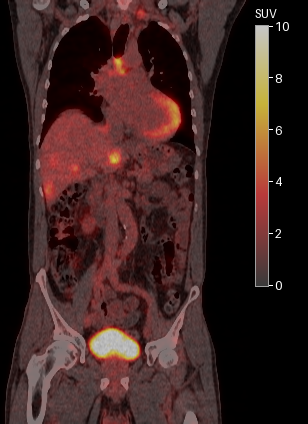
[18F]FDG PET/CT, coronal view; PET fused with CT.
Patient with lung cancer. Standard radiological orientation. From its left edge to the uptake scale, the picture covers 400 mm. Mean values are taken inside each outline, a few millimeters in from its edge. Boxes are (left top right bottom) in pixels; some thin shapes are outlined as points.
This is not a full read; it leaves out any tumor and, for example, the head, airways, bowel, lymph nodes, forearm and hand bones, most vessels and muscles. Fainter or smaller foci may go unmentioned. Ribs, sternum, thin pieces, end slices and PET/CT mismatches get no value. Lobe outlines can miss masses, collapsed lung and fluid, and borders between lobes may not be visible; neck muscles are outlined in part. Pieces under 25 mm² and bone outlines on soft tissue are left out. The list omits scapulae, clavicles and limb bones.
The plane lies in the middle of the trunk.
Anatomy and uptake:
Liver: (40 111 122 205); SUVmean about 2.1
Left lower lobe: (171 137 194 149)
Right lower lobe: outline 52,98 77,98 85,99 95,105 99,103 101,119 100,121 94,121 79,106 66,106 55,114 39,143 43,122 46,117 48,99; SUVmean about 0.6
Right middle lobe: (48 81 101 104); SUVmean about 0.6
Left upper lobe: (138 23 192 138); SUVmean about 0.5
Right upper lobe: (50 17 110 82); SUVmean about 0.4
Pancreas: (136 167 152 183); SUVmean about 1.6
Stomach: (128 143 179 175); SUVmean about 1.3
Myocardium: outline 153,94 159,94 171,99 176,103 180,114 180,123 176,132 165,140 145,140 135,132 135,128 138,128 148,135 162,135 171,127 174,121 174,114 169,105 161,100 150,98; SUVmean about 3.9
Left atrium: (109 86 148 125); SUVmean about 1.7
Right atrium: (105 107 121 127); SUVmean about 1.6
Left ventricle: (137 99 173 134); SUVmean about 2.4
Aorta: (115 188 137 252) and (123 54 141 65); SUVmean about 1.6
Left iliac or femoral artery: (120 283 145 295)
Right iliac or femoral artery: (94 280 100 299) and (86 311 91 316)
Left iliac or femoral vein: (107 268 121 290) and (144 325 149 339); SUVmean about 1.7
Right iliac or femoral vein: (98 263 108 280) and (83 315 89 327); SUVmean about 1.9
Inferior vena cava: (103 169 117 256) and (103 118 122 145); SUVmean about 1.5
Portal and splenic vein: (134 171 137 173)
Pulmonary artery: (97 69 143 85); SUVmean about 1.8
Left gluteus medius: (189 304 206 350); SUVmean about 0.6
Right gluteus medius: (19 285 41 355); SUVmean about 0.7
Left gluteus minimus: (181 311 193 354); SUVmean about 0.6
Right gluteus minimus: (34 300 51 350); SUVmean about 0.7
Left iliopsoas: (144 291 180 339) and (171 362 184 385); SUVmean about 1.0
Right iliopsoas: outline 94,263 96,266 96,280 83,313 82,325 80,329 73,329 54,307 48,294 48,289 61,302 71,302 76,283 81,279 87,268; SUVmean about 0.7
Left hip bone: outline 193,285 198,287 198,294 184,308 182,324 177,330 175,344 163,348 154,358 153,363 148,365 145,352 148,341 163,338 171,329 180,311 185,307 and (120 377 128 389); SUVmean about 0.9
Right hip bone: outline 40,268 44,268 45,288 53,307 66,324 77,332 84,341 83,361 80,361 80,355 67,344 54,344 54,321 45,296 36,280 36,274 and (100 377 107 389); SUVmean about 0.9
Vertebra: (116 0 131 8)
Right ribs: (76 15 87 22) and (62 28 68 35) and (53 43 58 50) and (48 62 51 68) and (45 79 49 87) and (43 99 47 108) and (41 114 44 123) and (36 135 39 143) and (36 159 39 168) and (39 186 42 194)
Left ribs: (158 23 167 29) and (171 34 178 40) and (183 51 185 59) and (188 73 190 80) and (189 90 192 98) and (191 109 194 115) and (191 126 195 134) and (195 146 199 155) and (195 171 197 177) and (194 204 196 209)
Focal uptake in the chest, near the midline, next to the pulmonary artery and the aorta, at (112 56 127 74): peak SUV 6.8 in this picture. A focus of increased uptake lies in the lower neck or upper chest, left of the midline, at (136 9 143 16); peak SUV 3.9 in this picture.
There is increased uptake at (88 326 139 359), (108 152 119 164), (45 186 50 192) and (73 167 77 172) (highest among them: peak over SUV 10, where the scale ends).